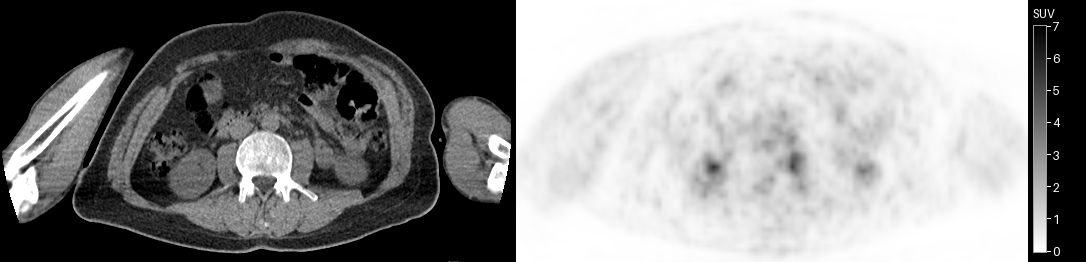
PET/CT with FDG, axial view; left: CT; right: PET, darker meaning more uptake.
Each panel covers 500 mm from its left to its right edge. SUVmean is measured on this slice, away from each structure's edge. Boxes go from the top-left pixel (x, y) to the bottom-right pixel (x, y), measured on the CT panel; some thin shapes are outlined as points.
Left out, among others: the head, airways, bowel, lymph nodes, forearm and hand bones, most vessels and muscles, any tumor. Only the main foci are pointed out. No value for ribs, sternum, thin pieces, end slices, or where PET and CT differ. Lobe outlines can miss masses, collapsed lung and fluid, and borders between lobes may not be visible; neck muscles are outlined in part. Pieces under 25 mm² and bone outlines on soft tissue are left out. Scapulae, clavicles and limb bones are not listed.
Abdomen.
Left kidney (335, 161) to (367, 183): mean SUV 2.7. Right kidney, (171, 150) to (214, 197), mean SUV 2.4. Aorta, (261, 114) to (279, 130), mean SUV 1.7. IVC at (231, 122) to (253, 138). Left paraspinal muscles (269, 196) to (337, 234): mean SUV 0.9. The right paraspinal muscles are at (191, 194) to (257, 234), mean SUV 0.8. Left psoas muscle, (292, 141) to (311, 181), mean SUV 0.8. The right psoas muscle is at (217, 144) to (234, 181), mean SUV 0.8. Vertebra, (237, 131) to (316, 201), mean SUV 2.4.
Increased uptake in or close to the right kidney lies at (192, 163) to (202, 172); SUV up to 5.6 here.